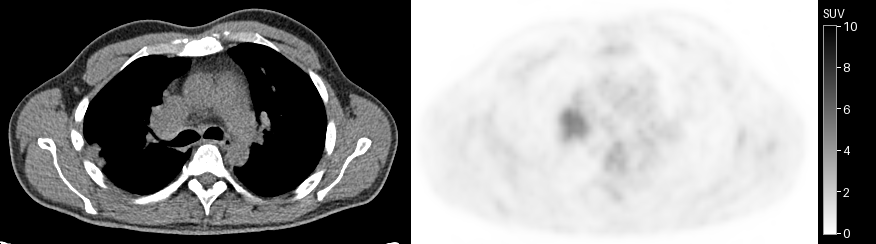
18F-FDG PET/CT, axial slice; CT on the left, PET in inverted gray scale on the right.
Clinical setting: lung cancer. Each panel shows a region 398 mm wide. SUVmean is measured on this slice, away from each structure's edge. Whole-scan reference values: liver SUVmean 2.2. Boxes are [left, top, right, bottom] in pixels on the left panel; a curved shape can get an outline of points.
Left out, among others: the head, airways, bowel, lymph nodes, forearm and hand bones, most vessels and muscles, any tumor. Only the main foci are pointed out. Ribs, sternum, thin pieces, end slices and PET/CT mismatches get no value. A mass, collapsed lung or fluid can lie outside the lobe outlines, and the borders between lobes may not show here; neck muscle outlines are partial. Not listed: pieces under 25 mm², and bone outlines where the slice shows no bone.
Chest.
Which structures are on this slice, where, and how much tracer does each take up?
[{"structure": "lower lobe of the left lung", "location": "[235, 161, 312, 195]", "uptake": "mean SUV 0.6, well below the liver"}, {"structure": "lower lobe of the right lung", "location": "outline 188,150 189,155 177,174 157,191 136,194 116,184 152,175"}, {"structure": "upper lobe of the left lung", "location": "[228, 44, 326, 169]", "uptake": "mean SUV 0.5, well below the liver"}, {"structure": "upper lobe of the right lung", "location": "[84, 56, 189, 183]", "uptake": "mean SUV 0.6, well below the liver"}, {"structure": "aorta", "location": "[185, 76, 214, 106] and [227, 141, 249, 164]", "uptake": "mean SUV 1.5, below the liver"}, {"structure": "pulmonary artery", "location": "[218, 76, 255, 141]", "uptake": "mean SUV 1.4, below the liver"}, {"structure": "left paraspinal muscles", "location": "[212, 196, 247, 220]", "uptake": "mean SUV 0.7"}, {"structure": "right paraspinal muscles", "location": "[162, 195, 201, 220]", "uptake": "mean SUV 0.8"}, {"structure": "left scapula", "location": "outline 361,138 368,139 369,146 349,161 339,180 318,199 318,193 338,177 347,158"}, {"structure": "right scapula", "location": "outline 41,138 53,141 56,162 63,177 89,201 95,213 86,210 83,199 62,179 52,153 39,145 38,140"}, {"structure": "sternum", "location": "[180, 37, 221, 56]"}, {"structure": "vertebrae (parts of two levels)", "location": "[188, 145, 224, 175] and [190, 179, 200, 186] and [215, 182, 223, 186] and outline 188,184 200,187 205,192 224,184 226,187 211,202 205,212 201,199 188,187", "uptake": "mean SUV 2.3"}, {"structure": "right ribs", "location": "[121, 47, 147, 69] and [76, 99, 87, 121] and [71, 131, 83, 149] and [85, 162, 106, 187] and outline 187,168 189,170 187,177 165,197 146,202 139,201 139,199 152,196 176,182"}, {"structure": "left ribs", "location": "[255, 33, 278, 50] and [310, 71, 328, 101] and [325, 124, 334, 154] and [296, 173, 320, 198] and [225, 173, 243, 191]"}]
There is a focus of increased uptake in the chest, right of the midline, next to the upper lobe of the right lung (SUV up to 4.9 here), at [150, 109, 176, 138].